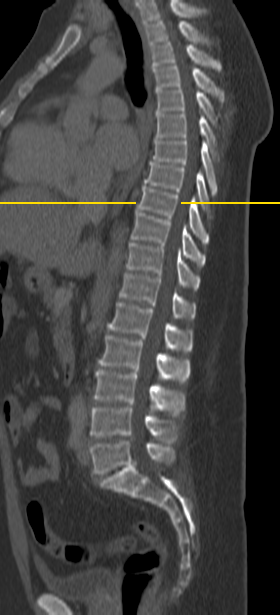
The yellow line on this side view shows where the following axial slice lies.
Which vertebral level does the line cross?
The line crosses the T9 vertebral body.
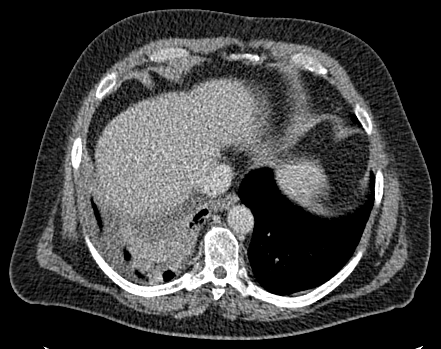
CT, axial slice, soft-tissue window.
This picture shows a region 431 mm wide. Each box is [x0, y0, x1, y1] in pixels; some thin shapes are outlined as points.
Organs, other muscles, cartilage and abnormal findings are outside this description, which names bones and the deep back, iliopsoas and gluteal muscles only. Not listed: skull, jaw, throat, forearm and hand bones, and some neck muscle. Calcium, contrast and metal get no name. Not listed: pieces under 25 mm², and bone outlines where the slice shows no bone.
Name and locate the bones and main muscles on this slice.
Part of T8: [212, 289, 223, 298]. T9 vertebra: [187, 228, 246, 295]. Left 7th rib at [355, 108, 371, 133]. Left 8th rib at [375, 172, 382, 203]. Left 9th rib at outline 358,254 356,264 341,282 310,304 297,307 277,305 251,294 246,280 238,273 242,268 250,282 269,294 296,298 321,288. Right 7th rib: [97, 77, 114, 97]. Right 8th rib: [72, 138, 80, 168]. Right 9th rib at outline 89,243 118,277 135,286 161,286 193,271 195,273 184,287 168,293 151,296 132,293 101,268. Left deep back muscles: [221, 289, 268, 317]. Right deep back muscles: [157, 288, 210, 308].